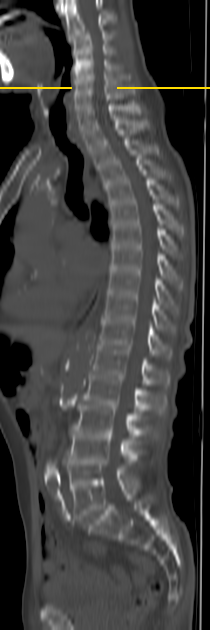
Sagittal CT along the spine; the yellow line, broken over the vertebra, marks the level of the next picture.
The line runs through the body of C6.
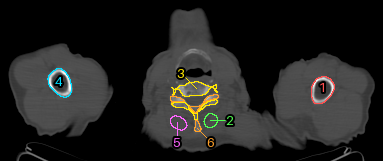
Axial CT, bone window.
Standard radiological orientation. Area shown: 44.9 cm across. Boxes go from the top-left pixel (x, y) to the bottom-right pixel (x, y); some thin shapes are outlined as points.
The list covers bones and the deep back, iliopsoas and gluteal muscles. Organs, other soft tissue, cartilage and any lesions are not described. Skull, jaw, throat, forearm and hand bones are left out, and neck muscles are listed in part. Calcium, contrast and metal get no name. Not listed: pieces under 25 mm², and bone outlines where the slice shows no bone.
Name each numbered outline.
1: left humerus
2: left deep back muscles (part)
3: C6 vertebra
4: right humerus
5: right deep back muscles (part)
6: C7 vertebra